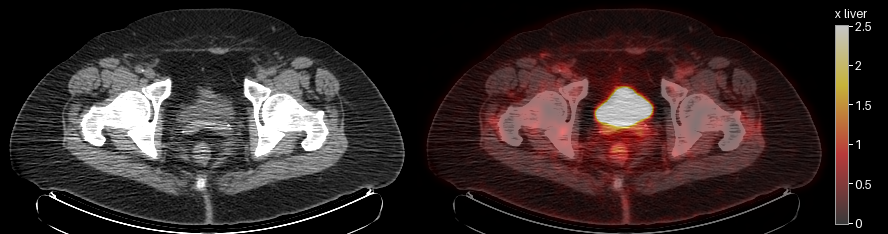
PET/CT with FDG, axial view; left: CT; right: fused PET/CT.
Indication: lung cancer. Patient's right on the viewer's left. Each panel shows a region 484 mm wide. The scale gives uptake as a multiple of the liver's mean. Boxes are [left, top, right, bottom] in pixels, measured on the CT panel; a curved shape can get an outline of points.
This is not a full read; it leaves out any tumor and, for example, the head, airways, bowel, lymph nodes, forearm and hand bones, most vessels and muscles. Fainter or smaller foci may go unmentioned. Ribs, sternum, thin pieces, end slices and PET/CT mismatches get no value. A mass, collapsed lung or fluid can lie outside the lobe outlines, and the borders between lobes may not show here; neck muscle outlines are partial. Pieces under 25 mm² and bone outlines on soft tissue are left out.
Pelvis.
Bladder [180, 91, 233, 121]: peak above the display maximum of 2.5 x liver. The left femoral artery is at [267, 67, 275, 75]. Right femoral artery: [135, 66, 143, 72]. The left external iliac or femoral vein is at [256, 70, 266, 80]. Right external iliac or femoral vein: [144, 68, 154, 78]. The left gluteus maximus is at outline 336,141 341,144 338,156 327,166 315,171 274,180 235,193 225,191 220,185 225,176 248,171 263,163 313,154, about 0.2 x liver. Right gluteus maximus, outline 72,139 89,148 145,164 176,180 180,185 179,190 174,194 167,193 141,181 96,168 72,152 69,147, about 0.3 x liver. The left iliopsoas muscle is at [270, 70, 305, 102], about 0.2 x liver. The right iliopsoas muscle is at [112, 67, 138, 85], about 0.3 x liver. Left acetabulum, superior pubic ramus and ischium, outline 245,80 269,89 269,95 260,104 259,111 269,125 283,134 269,151 258,156 255,151 259,136 253,104 245,94, about 0.4 x liver. Right acetabulum, superior pubic ramus and ischium outline 166,80 169,81 169,93 157,112 153,132 156,156 152,157 139,148 128,132 140,126 153,110 152,101 142,89: about 0.5 x liver. Coccyx or lowest sacrum at [197, 179, 204, 188]. Left femur [262, 93, 327, 149]: about 0.2 x liver. Right femur, [81, 90, 150, 145], about 0.3 x liver.